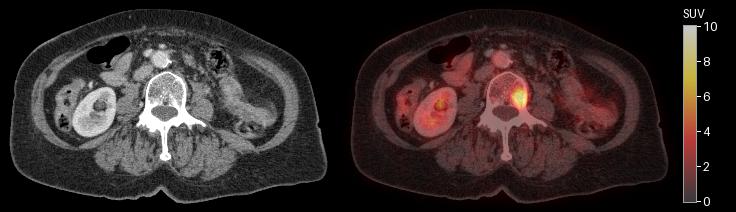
FDG PET/CT, axial view; left: CT; right: fused PET/CT.
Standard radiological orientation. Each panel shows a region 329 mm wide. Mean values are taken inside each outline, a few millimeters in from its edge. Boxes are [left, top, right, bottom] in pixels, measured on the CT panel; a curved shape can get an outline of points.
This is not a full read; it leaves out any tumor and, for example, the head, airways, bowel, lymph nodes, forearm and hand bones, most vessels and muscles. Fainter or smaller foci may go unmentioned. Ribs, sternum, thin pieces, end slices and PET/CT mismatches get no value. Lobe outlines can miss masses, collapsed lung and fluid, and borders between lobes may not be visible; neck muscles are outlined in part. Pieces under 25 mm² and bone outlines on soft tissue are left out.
Abdomen.
| Structure | Location | Uptake |
|---|---|---|
| right kidney | [72, 87, 116, 137] | SUVmean 3.0 |
| aorta | [152, 50, 169, 67] | SUVmean 2.2 |
| inferior vena cava | [135, 65, 151, 78] | - |
| left deep back muscles | [172, 130, 233, 177] | SUVmean 0.9 |
| right deep back muscles | [97, 128, 159, 172] | SUVmean 0.9 |
| left psoas | [190, 82, 213, 118] | SUVmean 1.1 |
| right psoas | [118, 82, 137, 114] | SUVmean 1.1 |
| vertebrae (parts of two levels) | [147, 71, 183, 86] and outline 152,82 185,85 183,106 192,118 203,122 191,126 183,121 177,126 170,124 166,131 169,158 165,160 161,157 161,131 140,121 146,107 147,85 149,87 | SUVmean 1.9 away from the focus |
Increased uptake in or close to the right kidney lies at [88, 117, 95, 125] and [94, 97, 103, 109]; brightest of these: peak SUV 5.4 in this picture.
There is a focus of increased uptake in the spine (peak SUV 8.8 in this picture), at [170, 86, 186, 108].